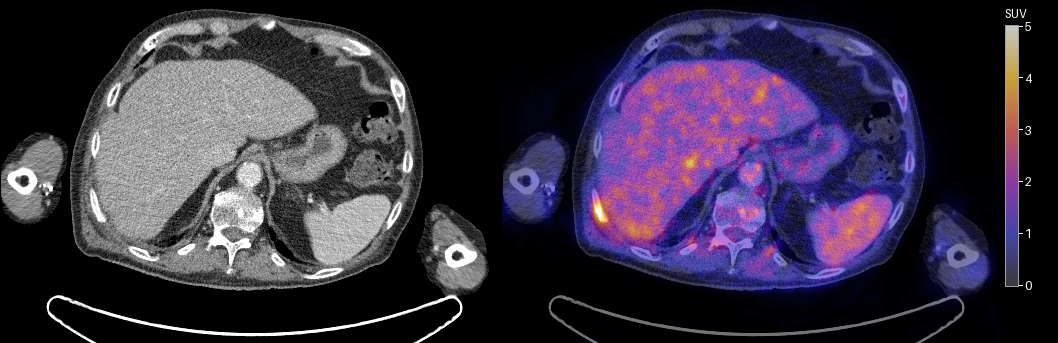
FDG PET/CT, transverse slice; left: CT; right: fused PET/CT.
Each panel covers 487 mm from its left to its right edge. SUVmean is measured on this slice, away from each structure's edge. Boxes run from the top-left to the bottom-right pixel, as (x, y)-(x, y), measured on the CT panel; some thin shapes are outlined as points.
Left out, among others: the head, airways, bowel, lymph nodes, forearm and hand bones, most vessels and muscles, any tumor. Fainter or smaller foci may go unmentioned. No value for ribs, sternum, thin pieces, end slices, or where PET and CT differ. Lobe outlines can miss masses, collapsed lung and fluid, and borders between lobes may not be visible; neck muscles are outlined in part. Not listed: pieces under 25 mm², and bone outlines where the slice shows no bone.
Abdominal level.
Liver (97, 59)-(314, 238): mean SUV 2.0. Lower lobe of the left lung at (277, 242)-(291, 256). Spleen (304, 194)-(390, 264): mean SUV 2.4, above the liver. Stomach with its contents, (272, 125)-(347, 182), mean SUV 1.3, below the liver. The aorta is at (237, 162)-(262, 186), mean SUV 2.0, similar to the liver. The IVC is at (206, 143)-(236, 167), mean SUV 2.0, similar to the liver. Left paraspinal muscles, (237, 251)-(287, 278), mean SUV 1.5. The right paraspinal muscles are at (171, 248)-(225, 269), mean SUV 1.1. Left humerus, (445, 244)-(475, 267), mean SUV 0.5. Right humerus (8, 168)-(36, 194): mean SUV 0.6. Vertebra, (211, 194)-(262, 230) and outline (214, 233) (219, 233) (232, 243) (247, 239) (250, 246) (240, 247) (229, 263) (229, 251) (223, 244) (214, 246) (212, 244) (210, 249) (206, 249), mean SUV 1.4. The right ribs are at (140, 34)-(158, 53) and (107, 84)-(120, 105) and (92, 134)-(99, 154) and (91, 190)-(104, 220) and (179, 243)-(194, 253) and (130, 247)-(155, 259). The left ribs are at (391, 82)-(404, 110) and (403, 152)-(411, 171) and (387, 203)-(400, 226) and (272, 254)-(282, 264) and (306, 268)-(340, 278).
A focus of increased uptake lies at the edge of a right rib, at (92, 205)-(100, 220); peak above the display maximum of SUV 5.